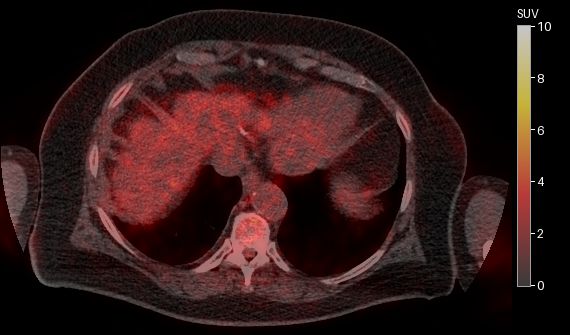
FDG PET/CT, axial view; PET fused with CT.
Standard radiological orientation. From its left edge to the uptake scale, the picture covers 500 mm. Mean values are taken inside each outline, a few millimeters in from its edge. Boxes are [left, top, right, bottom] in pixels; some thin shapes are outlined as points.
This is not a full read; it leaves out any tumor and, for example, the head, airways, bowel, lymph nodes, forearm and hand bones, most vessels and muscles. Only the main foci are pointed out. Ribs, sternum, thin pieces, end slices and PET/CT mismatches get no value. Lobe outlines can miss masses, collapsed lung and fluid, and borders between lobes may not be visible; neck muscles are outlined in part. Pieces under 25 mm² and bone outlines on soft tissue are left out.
Level of the lung bases and upper abdomen.
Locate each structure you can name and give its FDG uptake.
Anatomy and uptake:
Liver: [112, 91, 253, 220]; SUVmean 2.5
Left lower lobe: [274, 151, 405, 275]; SUVmean 0.4
Right lower lobe: [115, 167, 240, 263]; SUVmean 0.5
Spleen: [334, 179, 359, 210]
Myocardium: [268, 96, 357, 175]; SUVmean 1.9
Right ventricle: [254, 90, 339, 137]; SUVmean 1.7
Aorta: [251, 182, 288, 220]; SUVmean 1.9
Inferior vena cava: [211, 141, 245, 177]; SUVmean 1.9
Left deep back muscles: [254, 270, 302, 298]; SUVmean 1.2
Right deep back muscles: [181, 268, 242, 295]; SUVmean 1.1
Vertebrae (parts of two levels): [226, 213, 268, 261] and [257, 262, 263, 266] and [241, 267, 254, 283]; SUVmean 3.1
Right ribs: [109, 84, 130, 107] and [91, 147, 97, 175] and [98, 208, 134, 254] and outline 227,240 230,249 219,263 202,271 193,271 211,258
Left ribs: [366, 79, 375, 87] and [397, 113, 410, 140] and [400, 181, 410, 210] and [268, 243, 289, 270] and outline 378,251 382,252 377,260 367,269 361,270 359,274 337,283 320,281 344,275 352,268 367,261